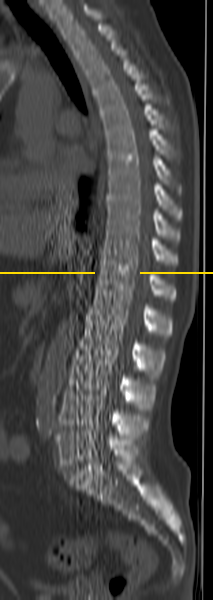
Sagittal CT along the spine; the yellow line, broken over the vertebra, marks the level of the next picture.
The line runs through the body of T12.
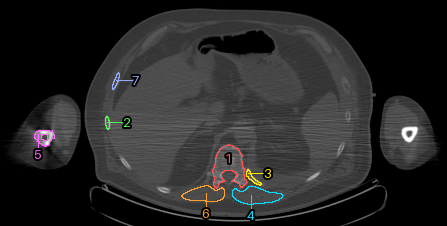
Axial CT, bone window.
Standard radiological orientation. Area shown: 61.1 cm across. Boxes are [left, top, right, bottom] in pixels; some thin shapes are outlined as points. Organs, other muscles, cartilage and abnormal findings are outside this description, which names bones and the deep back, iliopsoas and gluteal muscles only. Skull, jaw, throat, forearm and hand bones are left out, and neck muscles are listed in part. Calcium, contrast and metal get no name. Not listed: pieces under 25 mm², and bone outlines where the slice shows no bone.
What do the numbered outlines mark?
1: T12 vertebra
2: right 9th rib
3: left 12th rib
4: left deep back muscles
5: right humerus
6: right deep back muscles
7: right 8th rib
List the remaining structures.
Left 8th rib: [343, 80, 349, 92]
Left 9th rib: [346, 111, 350, 121]
Left 10th rib: [337, 143, 344, 155]
Left 11th rib: [306, 172, 319, 181]
Right 10th rib: [120, 157, 130, 169]
Right 11th rib: [157, 187, 170, 193]
Left humerus: [401, 126, 417, 142]